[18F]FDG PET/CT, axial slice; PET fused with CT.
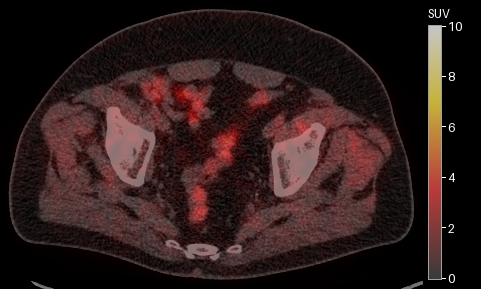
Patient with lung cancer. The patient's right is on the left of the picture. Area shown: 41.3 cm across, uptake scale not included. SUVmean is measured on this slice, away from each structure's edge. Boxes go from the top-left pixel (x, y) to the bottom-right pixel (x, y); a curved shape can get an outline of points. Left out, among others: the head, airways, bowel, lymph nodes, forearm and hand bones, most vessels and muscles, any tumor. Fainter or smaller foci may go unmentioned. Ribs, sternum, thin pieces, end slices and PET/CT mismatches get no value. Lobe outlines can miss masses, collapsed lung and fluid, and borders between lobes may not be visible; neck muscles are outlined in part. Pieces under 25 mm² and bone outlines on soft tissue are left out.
Pelvic level.
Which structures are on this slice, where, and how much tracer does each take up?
Left external iliac or femoral artery at (274, 113) to (284, 123). Right external iliac or femoral artery: (150, 105) to (158, 115). Left external iliac vein: (262, 119) to (276, 137). The right external iliac vein is at (156, 113) to (169, 131). Left gluteus maximus, (247, 204) to (369, 260), SUVmean 0.9. Right gluteus maximus, outline (54, 184) (110, 205) (143, 222) (158, 235) (167, 251) (153, 254) (104, 232) (51, 220) (42, 211) (42, 199), SUVmean 0.8. Left gluteus medius (302, 141) to (380, 209): SUVmean 1.4. Right gluteus medius, (44, 122) to (92, 191), SUVmean 1.3. The left gluteus minimus is at outline (336, 132) (347, 136) (337, 166) (318, 186) (305, 191), SUVmean 1.3. Right gluteus minimus, (77, 115) to (115, 178), SUVmean 1.1. The left iliopsoas is at (276, 107) to (344, 138), SUVmean 1.7. The right iliopsoas is at (93, 88) to (152, 129), SUVmean 1.1. Left ilium and acetabulum, (271, 124) to (324, 195), SUVmean 1.1. Right ilium and acetabulum, (105, 107) to (155, 186), SUVmean 1.2. Sacrum (167, 239) to (220, 258) and (227, 244) to (241, 252): SUVmean 0.7.